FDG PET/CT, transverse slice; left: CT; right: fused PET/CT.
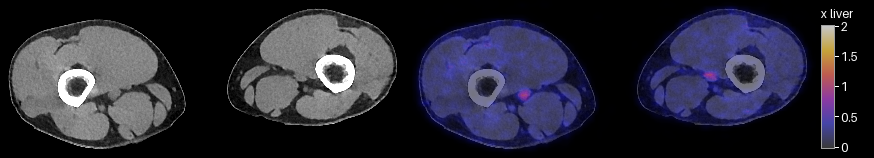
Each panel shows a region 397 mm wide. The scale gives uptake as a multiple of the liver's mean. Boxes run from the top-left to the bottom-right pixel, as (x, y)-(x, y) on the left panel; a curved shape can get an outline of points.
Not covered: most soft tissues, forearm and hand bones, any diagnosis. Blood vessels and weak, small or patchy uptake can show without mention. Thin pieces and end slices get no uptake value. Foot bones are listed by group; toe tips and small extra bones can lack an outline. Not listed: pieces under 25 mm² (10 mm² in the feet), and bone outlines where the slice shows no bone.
The slice passes through the thighs.
Left femur (316, 54)-(355, 91): mean uptake 0.1 times the liver's. Right femur, (58, 68)-(95, 107), mean uptake 0.1 times the liver's.